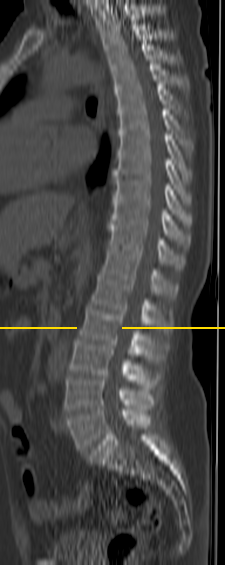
The yellow line on this side view shows where the following axial slice lies.
The line crosses the L2 vertebral body.
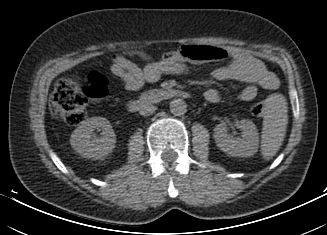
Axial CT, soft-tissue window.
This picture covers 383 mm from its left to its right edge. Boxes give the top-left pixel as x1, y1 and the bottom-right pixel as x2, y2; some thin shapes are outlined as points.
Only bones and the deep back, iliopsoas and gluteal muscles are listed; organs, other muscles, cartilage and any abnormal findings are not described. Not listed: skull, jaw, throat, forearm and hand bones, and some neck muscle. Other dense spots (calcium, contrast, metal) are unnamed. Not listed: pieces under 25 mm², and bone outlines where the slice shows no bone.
On this slice:
- Part of L1: x1=168 y1=182 x2=176 y2=196 and x1=176 y1=165 x2=181 y2=171 and x1=158 y1=167 x2=163 y2=173
- L2 vertebra: x1=147 y1=119 x2=198 y2=176
- Left 10th rib: x1=290 y1=96 x2=298 y2=116
- Left 11th rib: x1=271 y1=155 x2=282 y2=168
- Left 12th rib: x1=228 y1=174 x2=242 y2=177
- Right 11th rib: x1=51 y1=154 x2=66 y2=173
- Right 12th rib: x1=91 y1=179 x2=105 y2=185
- Left deep back muscles: x1=178 y1=169 x2=236 y2=203
- Right deep back muscles: x1=107 y1=172 x2=166 y2=206
- Left psoas: x1=191 y1=125 x2=206 y2=158
- Right psoas: x1=129 y1=132 x2=143 y2=162